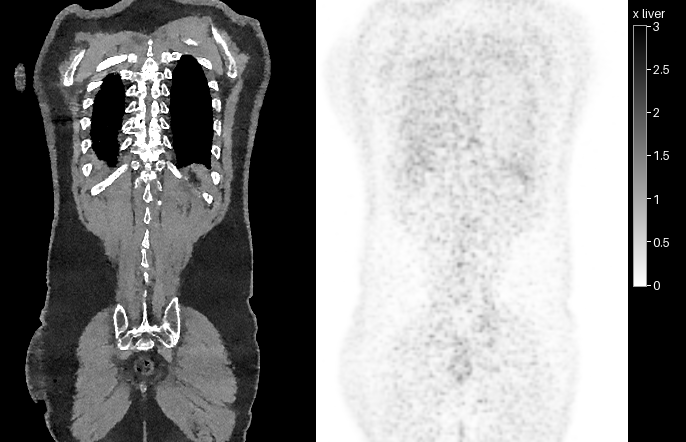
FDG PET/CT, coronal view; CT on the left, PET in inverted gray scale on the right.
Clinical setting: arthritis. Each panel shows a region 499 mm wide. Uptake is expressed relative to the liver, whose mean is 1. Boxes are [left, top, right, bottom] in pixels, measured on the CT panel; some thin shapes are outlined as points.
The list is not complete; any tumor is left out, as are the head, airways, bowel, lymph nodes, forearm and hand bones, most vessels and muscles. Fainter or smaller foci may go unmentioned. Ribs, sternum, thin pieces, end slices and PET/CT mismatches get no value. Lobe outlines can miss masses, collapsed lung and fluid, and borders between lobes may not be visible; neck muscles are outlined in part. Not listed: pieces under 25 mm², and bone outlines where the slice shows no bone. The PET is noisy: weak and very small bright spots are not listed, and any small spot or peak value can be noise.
The plane lies in the back part of the trunk.
The left lower lobe is at [169, 54, 212, 165], mean uptake 0.3 times the liver's. Right lower lobe [90, 74, 123, 160]: mean uptake 0.5 times the liver's. The spleen is at [196, 166, 207, 178]. The left deep back muscles are at [148, 172, 205, 321] and [153, 32, 172, 59], mean uptake 0.3 times the liver's. Right deep back muscles [87, 172, 143, 327] and [124, 36, 146, 69]: mean uptake 0.3 times the liver's. The left gluteus maximus is at [157, 308, 231, 441], mean uptake 0.2 times the liver's. Right gluteus maximus, [76, 307, 128, 439], mean uptake 0.2 times the liver's. Left ilium, [164, 297, 179, 344], mean uptake 0.5 times the liver's. The right ilium is at [113, 305, 126, 334], mean uptake 0.2 times the liver's. The sacrum and coccyx are at [118, 313, 173, 349] and [140, 383, 145, 390], mean uptake 0.4 times the liver's. The left scapula is at outline 213,29 223,39 234,61 235,75 229,75 229,57 224,53 224,47 215,38. The right scapula is at outline 80,52 81,54 72,72 71,83 65,84 65,72. The vertebrae (parts of 15 levels) are at [147, 39, 151, 41] and [147, 45, 151, 54] and [161, 51, 168, 61] and [128, 54, 134, 61] and [142, 57, 157, 69] and [130, 69, 164, 86] and [133, 84, 145, 103] and [151, 84, 160, 98] and [151, 101, 158, 116] and [132, 102, 144, 121] and [128, 117, 160, 140] and [130, 140, 163, 159] and [131, 160, 137, 168] and [156, 160, 164, 169] and [140, 162, 155, 180] and [135, 177, 139, 185] and [156, 181, 160, 188] and [142, 184, 151, 200] and [158, 200, 160, 203] and [144, 207, 148, 221] and [141, 230, 148, 246] and [141, 248, 146, 265] and [144, 271, 146, 280] and [143, 291, 145, 295], mean uptake 0.5 times the liver's. Right ribs at [97, 55, 126, 70] and [120, 69, 131, 79] and [87, 81, 101, 90] and [126, 85, 135, 95] and [83, 99, 92, 108] and [126, 101, 135, 113] and [80, 117, 90, 129] and [122, 117, 132, 133] and [121, 137, 131, 149] and [82, 139, 90, 153] and [82, 164, 91, 175] and outline 124,165 125,168 111,183 98,193 92,194 94,186 107,179 114,171. Left ribs at [186, 40, 195, 44] and [169, 52, 180, 60] and [197, 59, 210, 68] and [163, 67, 170, 78] and [208, 81, 217, 89] and [160, 84, 168, 95] and [212, 99, 219, 111] and [160, 101, 167, 113] and [159, 117, 167, 129] and [213, 120, 219, 135] and [163, 136, 170, 148] and [211, 146, 218, 158] and [168, 162, 180, 178] and [211, 172, 217, 183] and [202, 192, 211, 203].